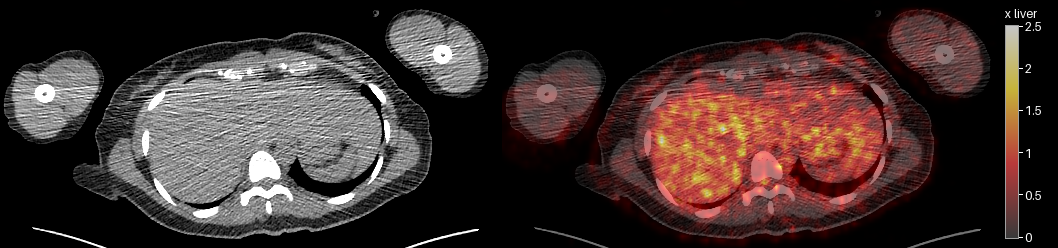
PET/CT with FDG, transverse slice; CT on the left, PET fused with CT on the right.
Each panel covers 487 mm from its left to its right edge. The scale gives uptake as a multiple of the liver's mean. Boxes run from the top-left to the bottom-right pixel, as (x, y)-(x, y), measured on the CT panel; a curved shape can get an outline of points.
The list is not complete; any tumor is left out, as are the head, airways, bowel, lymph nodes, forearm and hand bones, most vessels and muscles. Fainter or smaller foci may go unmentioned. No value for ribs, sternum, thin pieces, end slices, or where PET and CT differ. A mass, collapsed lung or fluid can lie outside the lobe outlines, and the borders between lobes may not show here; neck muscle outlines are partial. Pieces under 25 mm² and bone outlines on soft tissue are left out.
Lower chest and upper abdomen.
| Structure | Location | Uptake |
|---|---|---|
| liver | (150, 80)-(374, 202) | mean uptake on this slice 1.0 times the whole liver's mean |
| left lower lobe | outline (375, 158) (377, 162) (366, 179) (338, 195) (308, 191) (288, 174) (298, 160) (304, 171) (318, 180) (350, 180) (363, 172) and (375, 106)-(383, 143) | - |
| right lower lobe | (190, 192)-(232, 208) | - |
| left upper lobe | (362, 86)-(380, 105) | - |
| spleen | (310, 152)-(360, 179) | mean uptake 0.8 times the liver's |
| stomach | (302, 144)-(334, 162) | - |
| aorta | (275, 144)-(295, 165) | mean uptake 0.9 times the liver's |
| left deep back muscles | (274, 196)-(320, 215) | mean uptake 0.3 times the liver's |
| right deep back muscles | (221, 198)-(263, 221) | mean uptake 0.3 times the liver's |
| left humerus | (432, 45)-(451, 63) | mean uptake 0.2 times the liver's |
| right humerus | (35, 84)-(54, 102) | mean uptake 0.3 times the liver's |
| vertebrae (parts of two levels) | (249, 151)-(279, 181) and (241, 185)-(291, 204) and (266, 201)-(270, 212) | mean uptake 0.7 times the liver's |
| right ribs | (149, 93)-(163, 109) and (143, 131)-(148, 154) and (155, 179)-(174, 204) and (194, 207)-(216, 217) | - |
| left ribs | (369, 84)-(385, 101) and (385, 121)-(388, 141) and (369, 158)-(382, 183) and (328, 193)-(353, 203) | - |